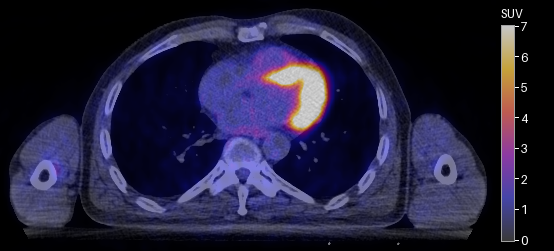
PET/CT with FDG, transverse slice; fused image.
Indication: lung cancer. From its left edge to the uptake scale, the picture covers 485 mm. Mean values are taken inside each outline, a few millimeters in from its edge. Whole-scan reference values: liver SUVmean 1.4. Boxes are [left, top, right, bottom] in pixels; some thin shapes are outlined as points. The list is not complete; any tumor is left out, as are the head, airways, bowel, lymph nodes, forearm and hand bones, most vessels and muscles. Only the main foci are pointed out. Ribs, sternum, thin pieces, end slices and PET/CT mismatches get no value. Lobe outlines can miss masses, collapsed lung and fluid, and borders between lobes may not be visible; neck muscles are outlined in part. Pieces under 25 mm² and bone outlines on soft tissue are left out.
Chest.
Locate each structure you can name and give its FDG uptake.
[{"structure": "left lower lobe", "location": "[273, 109, 379, 196]", "uptake": "SUVmean 0.5, well below the liver"}, {"structure": "right lower lobe", "location": "[112, 104, 223, 197]", "uptake": "SUVmean 0.5, well below the liver"}, {"structure": "right middle lobe", "location": "[115, 41, 212, 114]", "uptake": "SUVmean 0.4, well below the liver"}, {"structure": "left upper lobe", "location": "[283, 35, 377, 119]", "uptake": "SUVmean 0.5, well below the liver"}, {"structure": "myocardium", "location": "outline 300,64 322,73 328,95 317,119 305,126 293,126 290,118 308,112 315,102 315,81 303,74 285,82 261,80 276,70", "uptake": "above SUV 7, the top of the scale"}, {"structure": "left atrium", "location": "[220, 98, 288, 131]", "uptake": "SUVmean 1.4, similar to the liver"}, {"structure": "right atrium", "location": "[198, 61, 248, 111]", "uptake": "SUVmean 1.3, similar to the liver"}, {"structure": "left ventricle", "location": "[255, 75, 315, 119]", "uptake": "SUVmean 4.4, well above the liver"}, {"structure": "right ventricle", "location": "[233, 47, 299, 82]", "uptake": "SUVmean 1.9, above the liver"}, {"structure": "aorta", "location": "[263, 132, 289, 160]", "uptake": "SUVmean 1.1, below the liver"}, {"structure": "left deep back muscles", "location": "[249, 192, 295, 216]", "uptake": "SUVmean 0.8"}, {"structure": "right deep back muscles", "location": "[187, 190, 237, 216]", "uptake": "SUVmean 0.6"}, {"structure": "left humerus", "location": "[434, 154, 456, 184]", "uptake": "SUVmean 0.5"}, {"structure": "right humerus", "location": "[31, 159, 56, 189]", "uptake": "SUVmean 0.7"}, {"structure": "sternum", "location": "[237, 26, 262, 41]"}, {"structure": "vertebrae (parts of two levels)", "location": "outline 230,164 232,166 252,164 259,167 259,174 274,187 274,194 267,196 254,183 247,182 247,178 252,172 243,165 234,169 237,178 235,182 223,186 219,191 210,191 210,187 223,177 226,166 and [238, 186, 248, 214]"}, {"structure": "right ribs", "location": "[143, 36, 177, 59] and [106, 84, 120, 114] and [101, 132, 111, 159] and outline 219,161 222,162 223,169 211,184 188,199 180,201 184,193 205,177 and [110, 167, 126, 192] and [138, 198, 165, 212]"}, {"structure": "left ribs", "location": "[321, 32, 360, 62] and [377, 90, 385, 119] and [377, 136, 388, 165] and outline 264,161 278,176 308,195 311,202 281,188 278,189 262,172 261,166 and [358, 170, 374, 192] and [324, 195, 346, 209]"}]